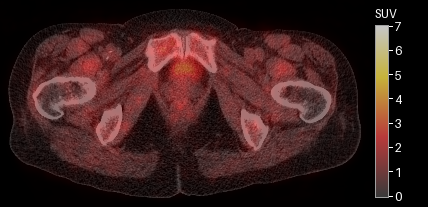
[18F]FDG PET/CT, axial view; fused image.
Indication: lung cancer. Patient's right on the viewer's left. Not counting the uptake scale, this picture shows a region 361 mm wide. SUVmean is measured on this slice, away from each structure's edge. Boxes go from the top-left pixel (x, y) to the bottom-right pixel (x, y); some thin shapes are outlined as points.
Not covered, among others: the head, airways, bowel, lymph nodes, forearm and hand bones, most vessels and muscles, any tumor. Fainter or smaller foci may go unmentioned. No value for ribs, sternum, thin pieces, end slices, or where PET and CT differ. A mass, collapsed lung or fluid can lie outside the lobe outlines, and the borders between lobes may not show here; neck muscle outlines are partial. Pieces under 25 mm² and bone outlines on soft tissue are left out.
Pelvic level.
Bladder at (172, 63) to (193, 75). Left femoral artery at (257, 48) to (264, 56). Left femoral vein: (246, 48) to (253, 58). The left gluteus maximus is at (200, 127) to (314, 177), mean SUV 0.7. Right gluteus maximus, (46, 125) to (154, 177), mean SUV 0.8. Left iliopsoas muscle (268, 57) to (293, 75): mean SUV 1.8. The right iliopsoas muscle is at (75, 53) to (100, 72), mean SUV 2.0. Left pubis (186, 33) to (216, 72): mean SUV 1.9. Left ischium (240, 108) to (267, 150): mean SUV 1.4. The right pubis is at (146, 33) to (182, 72), mean SUV 2.2. Right ischium (95, 104) to (122, 144): mean SUV 1.3. Left femur, (270, 80) to (331, 122), mean SUV 0.7. Right femur (33, 76) to (96, 119): mean SUV 0.8.